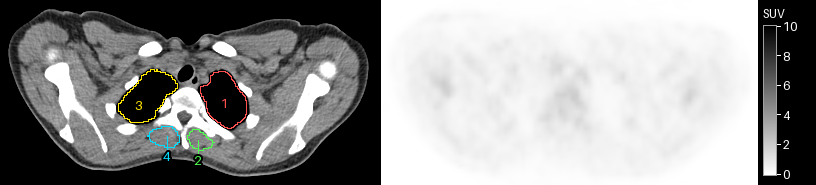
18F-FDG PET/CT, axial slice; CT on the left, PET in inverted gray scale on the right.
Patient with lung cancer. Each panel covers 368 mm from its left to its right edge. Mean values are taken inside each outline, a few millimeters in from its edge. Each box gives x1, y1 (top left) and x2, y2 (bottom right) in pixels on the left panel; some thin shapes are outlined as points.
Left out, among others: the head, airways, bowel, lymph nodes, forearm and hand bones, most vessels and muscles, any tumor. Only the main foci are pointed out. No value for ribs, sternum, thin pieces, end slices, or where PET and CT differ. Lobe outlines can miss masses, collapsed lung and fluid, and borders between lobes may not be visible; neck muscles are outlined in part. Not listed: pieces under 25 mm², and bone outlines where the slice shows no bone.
Lower neck and top of the chest.
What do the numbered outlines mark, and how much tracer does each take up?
1: left upper lobe, SUVmean about 0.3
2: left deep back muscles, SUVmean about 0.6
3: right upper lobe, SUVmean about 0.5
4: right deep back muscles, SUVmean about 0.6
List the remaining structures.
Left clavicle: x1=214 y1=42 x2=236 y2=56
Right clavicle: x1=138 y1=42 x2=160 y2=56
Left humerus: x1=314 y1=59 x2=337 y2=83
Right humerus: x1=45 y1=47 x2=60 y2=66
Left scapula: outline 309,74 325,81 329,89 312,103 312,114 301,131 304,145 294,153 288,153 295,139 291,136 296,134 296,130 285,128 257,157 261,144 293,113; SUVmean about 1.0
Right scapula: outline 60,62 67,64 77,98 91,114 104,139 106,152 90,122 73,110 68,120 73,142 60,135 66,119 58,102 59,89 45,76 49,66; SUVmean about 1.2
Vertebrae (parts of two levels): x1=171 y1=88 x2=201 y2=107 and outline 173,105 195,110 215,133 211,136 195,124 188,124 193,114 186,109 177,110 175,113 180,127 173,124 156,126 154,122 167,116 and x1=181 y1=133 x2=187 y2=147
Right ribs: x1=126 y1=77 x2=137 y2=88 and x1=159 y1=99 x2=170 y2=113 and x1=106 y1=105 x2=115 y2=116 and x1=118 y1=123 x2=135 y2=133
Left ribs: x1=238 y1=83 x2=251 y2=96 and x1=200 y1=106 x2=232 y2=138 and x1=246 y1=115 x2=257 y2=127